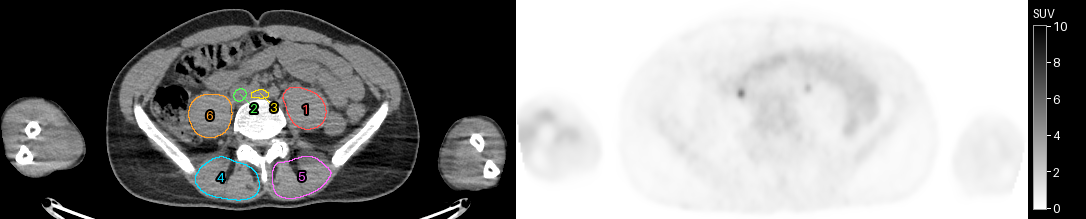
[18F]FDG PET/CT, axial slice; left: CT; right: PET, darker meaning more uptake.
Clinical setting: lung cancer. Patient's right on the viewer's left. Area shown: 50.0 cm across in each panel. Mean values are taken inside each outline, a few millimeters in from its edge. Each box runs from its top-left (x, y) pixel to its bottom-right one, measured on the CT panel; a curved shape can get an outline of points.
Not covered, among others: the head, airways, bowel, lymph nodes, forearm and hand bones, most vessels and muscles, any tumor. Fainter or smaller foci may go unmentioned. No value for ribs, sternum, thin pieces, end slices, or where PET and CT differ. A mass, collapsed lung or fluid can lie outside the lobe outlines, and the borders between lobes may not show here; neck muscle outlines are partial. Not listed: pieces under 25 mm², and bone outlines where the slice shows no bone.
Level of the iliac crests.
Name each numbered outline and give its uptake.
1: left psoas, SUVmean 0.6
2: right common iliac vein
3: left common iliac vein
4: right deep back muscles, SUVmean 0.6
5: left deep back muscles, SUVmean 0.6
6: right psoas, SUVmean 0.6
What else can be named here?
Left common iliac artery: (269, 86) to (279, 96)
Right common iliac artery: (249, 83) to (259, 90)
Right gluteus medius: (150, 143) to (157, 149)
Left ilium: outline (384, 104) (387, 110) (379, 126) (343, 163) (335, 165) (332, 159) (336, 152) (359, 133); SUVmean 1.1
Right ilium: outline (135, 106) (140, 107) (153, 126) (189, 161) (193, 169) (190, 172) (185, 171) (140, 127) (134, 113); SUVmean 1.0
Vertebrae (parts of two levels): (234, 100) to (285, 138) and outline (274, 143) (279, 145) (283, 154) (270, 162) (264, 162) (264, 181) (262, 169) (242, 159) (241, 154) (248, 146) (260, 157) (264, 157) and (281, 143) to (287, 154) and (237, 146) to (243, 156); SUVmean 1.6
There is also increased uptake at (223, 91) to (227, 95) (peak SUV 5.2 in this picture), outside the named organs.